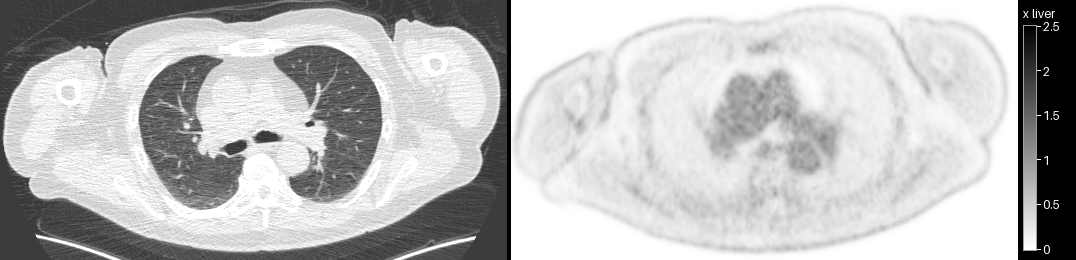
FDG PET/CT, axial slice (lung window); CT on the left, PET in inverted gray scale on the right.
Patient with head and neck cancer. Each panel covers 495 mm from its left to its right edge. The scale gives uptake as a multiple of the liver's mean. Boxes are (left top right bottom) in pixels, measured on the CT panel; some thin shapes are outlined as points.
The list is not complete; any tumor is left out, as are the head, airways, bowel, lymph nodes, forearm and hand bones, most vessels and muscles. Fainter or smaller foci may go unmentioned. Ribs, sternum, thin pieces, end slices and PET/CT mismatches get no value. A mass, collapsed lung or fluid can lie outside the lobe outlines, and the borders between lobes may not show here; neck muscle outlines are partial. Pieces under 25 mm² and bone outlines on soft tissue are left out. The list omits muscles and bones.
The slice passes through the chest.
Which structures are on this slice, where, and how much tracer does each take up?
Structures:
Left lower lobe: (287 150 364 202); mean uptake 0.3 times the liver's
Right lower lobe: (192 156 243 209); mean uptake 0.3 times the liver's
Left upper lobe: (272 47 380 168); mean uptake 0.2 times the liver's
Right upper lobe: (138 58 231 206); mean uptake 0.2 times the liver's
Aorta: (213 78 246 111) and (275 141 307 174); mean uptake 0.9 times the liver's
Pulmonary artery: outline 259,79 270,82 273,95 286,114 306,130 321,136 321,146 314,147 305,139 282,132 264,118 257,119 234,138 220,138 229,120 246,106 252,86; mean uptake 0.9 times the liver's